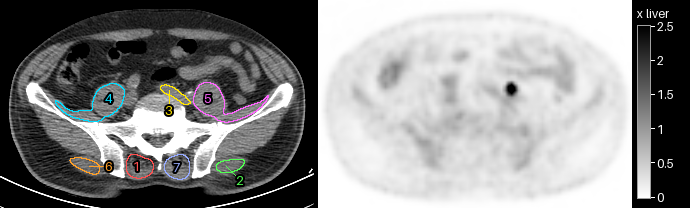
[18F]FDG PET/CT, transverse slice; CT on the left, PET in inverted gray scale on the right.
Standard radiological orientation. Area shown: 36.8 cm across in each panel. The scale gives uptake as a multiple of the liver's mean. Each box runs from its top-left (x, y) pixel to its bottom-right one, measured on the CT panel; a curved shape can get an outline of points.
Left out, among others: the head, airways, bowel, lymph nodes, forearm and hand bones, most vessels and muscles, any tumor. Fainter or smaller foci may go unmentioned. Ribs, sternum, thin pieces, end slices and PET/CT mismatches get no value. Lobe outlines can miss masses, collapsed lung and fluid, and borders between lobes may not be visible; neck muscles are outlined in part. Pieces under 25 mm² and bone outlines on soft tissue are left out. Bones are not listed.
Pelvic level.
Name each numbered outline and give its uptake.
1: right deep back muscles, mean uptake 0.3 times the liver's
2: left gluteus maximus, mean uptake 0.2 times the liver's
3: left iliac vein
4: right iliopsoas, mean uptake 0.3 times the liver's
5: left iliopsoas, mean uptake 0.3 times the liver's
6: right gluteus maximus, mean uptake 0.3 times the liver's
7: left deep back muscles, mean uptake 0.3 times the liver's
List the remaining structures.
Left iliac artery: (186, 91) to (194, 100)
Right iliac artery: (127, 74) to (139, 89)
Right iliac vein: (124, 91) to (136, 105)
Left gluteus medius: (220, 109) to (282, 156); mean uptake 0.2 times the liver's
Right gluteus medius: (35, 107) to (98, 155); mean uptake 0.3 times the liver's
There is increased uptake at (189, 84) to (197, 94) (peak over 2.5 x liver, where the scale ends).